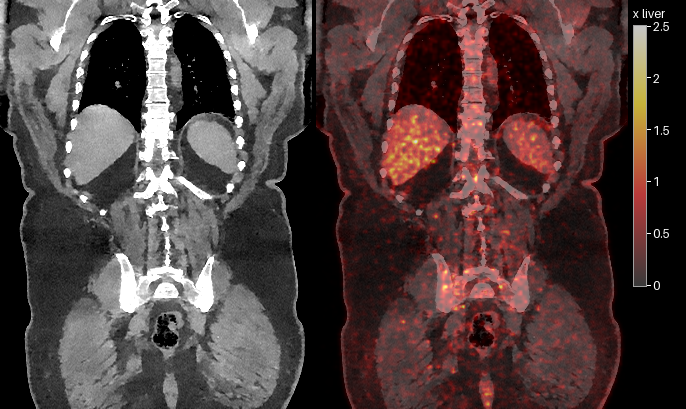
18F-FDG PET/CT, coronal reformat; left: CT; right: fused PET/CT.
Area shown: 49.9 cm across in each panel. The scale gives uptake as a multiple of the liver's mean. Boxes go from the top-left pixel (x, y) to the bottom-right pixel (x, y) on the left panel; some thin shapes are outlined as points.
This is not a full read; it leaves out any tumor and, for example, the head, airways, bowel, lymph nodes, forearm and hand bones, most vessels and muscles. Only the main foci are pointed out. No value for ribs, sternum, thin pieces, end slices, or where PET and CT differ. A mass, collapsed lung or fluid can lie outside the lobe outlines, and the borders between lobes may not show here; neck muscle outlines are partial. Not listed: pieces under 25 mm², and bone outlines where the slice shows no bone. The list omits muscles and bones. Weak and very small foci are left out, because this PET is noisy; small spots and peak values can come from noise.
The plane lies in the back part of the trunk.
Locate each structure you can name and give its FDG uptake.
[{"structure": "liver", "location": "(69, 104) to (134, 184)", "uptake": "here 0.9 times the whole liver's mean"}, {"structure": "left lower lobe", "location": "(173, 35) to (234, 128)", "uptake": "mean uptake 0.2 times the liver's"}, {"structure": "right lower lobe", "location": "(79, 39) to (145, 130)", "uptake": "mean uptake 0.2 times the liver's"}, {"structure": "left upper lobe", "location": "(173, 13) to (220, 49)", "uptake": "mean uptake 0.3 times the liver's"}, {"structure": "right upper lobe", "location": "(90, 18) to (140, 54)", "uptake": "mean uptake 0.3 times the liver's"}, {"structure": "spleen", "location": "(187, 118) to (235, 172)", "uptake": "mean uptake 0.7 times the liver's"}, {"structure": "aorta", "location": "(169, 54) to (181, 90)"}]